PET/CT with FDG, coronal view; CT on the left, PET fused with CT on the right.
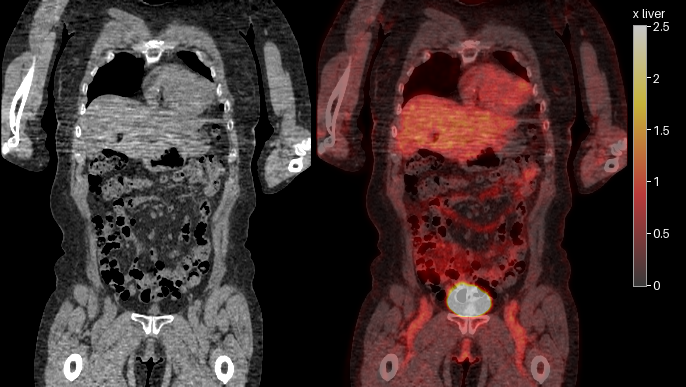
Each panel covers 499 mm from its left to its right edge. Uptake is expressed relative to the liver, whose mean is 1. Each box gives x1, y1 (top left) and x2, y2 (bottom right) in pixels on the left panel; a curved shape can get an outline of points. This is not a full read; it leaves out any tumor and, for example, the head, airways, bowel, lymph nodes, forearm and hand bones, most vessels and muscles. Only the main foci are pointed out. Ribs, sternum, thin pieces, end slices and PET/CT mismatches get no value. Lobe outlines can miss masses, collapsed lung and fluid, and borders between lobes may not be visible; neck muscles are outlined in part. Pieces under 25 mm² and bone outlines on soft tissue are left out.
The plane lies in the front part of the trunk.
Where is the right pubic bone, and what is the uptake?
At x1=131 y1=314 x2=151 y2=335; mean uptake 0.6 times the liver's.
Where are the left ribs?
At x1=197 y1=51 x2=201 y2=59 and x1=211 y1=67 x2=215 y2=77 and x1=218 y1=84 x2=221 y2=94 and x1=225 y1=101 x2=229 y2=110 and x1=228 y1=119 x2=231 y2=128 and x1=230 y1=150 x2=235 y2=154.
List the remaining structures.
Urinary bladder: x1=148 y1=306 x2=158 y2=314
Right iliopsoas: x1=87 y1=293 x2=97 y2=319
Left iliopsoas: x1=204 y1=287 x2=217 y2=332; mean uptake 0.3 times the liver's
Gallbladder: x1=87 y1=152 x2=99 y2=159
Right femur: x1=63 y1=353 x2=81 y2=380; mean uptake 0.3 times the liver's
Right ventricle: x1=157 y1=64 x2=207 y2=110; mean uptake 0.8 times the liver's
Left upper lobe: x1=179 y1=53 x2=210 y2=78
Right upper lobe: x1=105 y1=56 x2=141 y2=74
Right humerus: outline 33,63 31,80 18,120 18,143 15,147 9,147 7,141 13,134 9,122 10,107 16,91; mean uptake 0.3 times the liver's
Left femoral vein: x1=188 y1=305 x2=196 y2=324; mean uptake 0.8 times the liver's
Right external iliac or femoral artery: x1=104 y1=296 x2=109 y2=311
Right ribs: x1=106 y1=53 x2=112 y2=59 and x1=91 y1=67 x2=96 y2=74 and x1=82 y1=84 x2=86 y2=91 and x1=80 y1=104 x2=84 y2=113 and x1=76 y1=126 x2=79 y2=135
Left femur: x1=215 y1=355 x2=232 y2=383; mean uptake 0.3 times the liver's
Left pubic bone: x1=153 y1=315 x2=172 y2=335; mean uptake 0.7 times the liver's
Left humerus: x1=301 y1=139 x2=310 y2=150
Right middle lobe: x1=87 y1=67 x2=141 y2=102; mean uptake 0.2 times the liver's
Liver: x1=81 y1=95 x2=202 y2=159; here 1.0 times the whole liver's mean
Left external iliac or femoral artery: x1=194 y1=299 x2=201 y2=310
Sternum: x1=143 y1=40 x2=163 y2=62
Stomach: x1=141 y1=130 x2=209 y2=172; mean uptake 0.3 times the liver's
Right femoral vein: x1=106 y1=303 x2=116 y2=317
Myocardium: x1=196 y1=81 x2=212 y2=99
Increased uptake in or close to the urinary bladder lies at x1=131 y1=284 x2=173 y2=316; peak above 2.5 times the liver's mean, the top of the scale. The bladder's area of uptake on PET is larger than its outline on the CT.